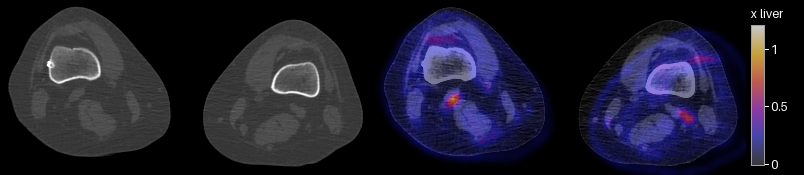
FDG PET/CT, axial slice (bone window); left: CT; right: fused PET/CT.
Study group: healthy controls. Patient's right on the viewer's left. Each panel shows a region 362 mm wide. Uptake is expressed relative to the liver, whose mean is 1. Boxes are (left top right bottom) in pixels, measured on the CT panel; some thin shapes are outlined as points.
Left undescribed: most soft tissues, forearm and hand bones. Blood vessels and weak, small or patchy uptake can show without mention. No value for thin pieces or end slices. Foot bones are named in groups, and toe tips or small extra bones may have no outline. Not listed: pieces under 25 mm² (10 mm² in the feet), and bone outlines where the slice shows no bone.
The slice passes through the thighs.
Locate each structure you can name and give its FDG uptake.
[{"structure": "left femur", "location": "(271 61 319 97)", "uptake": "mean uptake 0.2 times the liver's"}, {"structure": "right femur", "location": "(46 46 101 84)", "uptake": "mean uptake 0.1 times the liver's"}]